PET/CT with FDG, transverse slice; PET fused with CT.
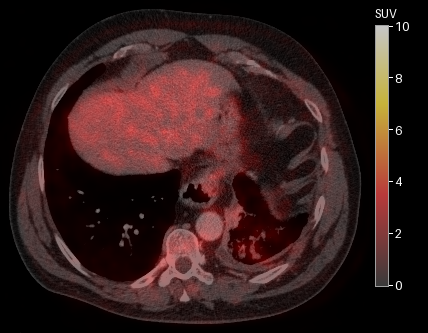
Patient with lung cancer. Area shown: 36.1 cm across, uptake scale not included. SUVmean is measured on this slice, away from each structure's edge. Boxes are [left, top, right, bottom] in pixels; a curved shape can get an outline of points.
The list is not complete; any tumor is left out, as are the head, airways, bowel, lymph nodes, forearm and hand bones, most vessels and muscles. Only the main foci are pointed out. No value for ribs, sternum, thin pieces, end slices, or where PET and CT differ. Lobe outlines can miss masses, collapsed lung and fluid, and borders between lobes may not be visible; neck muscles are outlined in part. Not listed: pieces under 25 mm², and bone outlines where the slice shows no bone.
Level of the lung bases and upper abdomen.
[{"structure": "liver", "location": "[68, 60, 237, 174]", "uptake": "SUVmean 2.3"}, {"structure": "left lower lobe", "location": "outline 240,174 257,188 259,196 255,203 258,208 264,207 271,221 265,221 259,229 254,223 255,234 248,232 239,238 240,227 231,240 231,232 241,220 244,222 248,217 251,222 251,218 256,217 259,225 260,217 266,215 260,210 249,211 245,208 249,206 240,202 245,199 237,197 239,193 234,188 235,177 and [269, 215, 305, 254] and [263, 243, 266, 254]"}, {"structure": "right lower lobe", "location": "[45, 117, 178, 280]", "uptake": "SUVmean 0.3"}, {"structure": "right middle lobe", "location": "outline 98,66 102,66 102,69 80,89 65,116 52,122 52,115 61,98 83,75"}, {"structure": "left upper lobe", "location": "[218, 244, 228, 262]"}, {"structure": "stomach", "location": "[212, 100, 239, 171]"}, {"structure": "aorta", "location": "[195, 212, 222, 240]", "uptake": "SUVmean 1.7"}, {"structure": "inferior vena cava", "location": "[149, 160, 171, 173]"}, {"structure": "left deep back muscles", "location": "[189, 280, 242, 302]", "uptake": "SUVmean 0.7"}, {"structure": "right deep back muscles", "location": "[131, 283, 179, 305]", "uptake": "SUVmean 1.0"}, {"structure": "vertebrae (parts of two levels)", "location": "[158, 229, 213, 285] and [180, 292, 188, 300]", "uptake": "SUVmean 2.0"}, {"structure": "right ribs", "location": "[52, 86, 67, 109] and [38, 157, 44, 191] and [55, 235, 87, 274] and [160, 259, 166, 266] and [131, 270, 156, 286]"}, {"structure": "left ribs", "location": "[305, 100, 321, 120] and [322, 147, 327, 169] and [314, 197, 324, 226] and [249, 264, 287, 282]"}]